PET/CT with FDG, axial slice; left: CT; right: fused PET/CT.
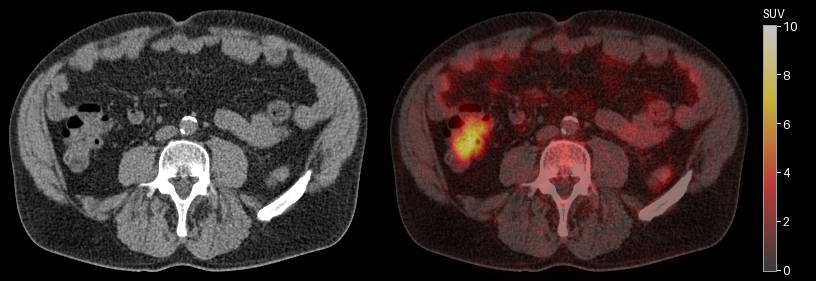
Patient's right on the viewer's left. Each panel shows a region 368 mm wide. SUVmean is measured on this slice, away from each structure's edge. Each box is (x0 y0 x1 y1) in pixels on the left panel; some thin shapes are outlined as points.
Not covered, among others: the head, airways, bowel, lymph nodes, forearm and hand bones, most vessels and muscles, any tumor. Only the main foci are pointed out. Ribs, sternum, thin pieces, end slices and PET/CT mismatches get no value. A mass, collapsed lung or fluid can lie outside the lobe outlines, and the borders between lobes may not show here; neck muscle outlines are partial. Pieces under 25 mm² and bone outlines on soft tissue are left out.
Lower abdomen, at the iliac crests.
The aorta is at (179 116 198 134), SUVmean about 1.6. The inferior vena cava is at (156 125 176 140). Left deep back muscles (191 201 248 255): SUVmean about 0.8. The right deep back muscles are at (119 198 175 254), SUVmean about 0.8. Left psoas (209 139 245 184): SUVmean about 1.2. Right psoas, (120 145 155 183), SUVmean about 1.0. The left ilium is at outline 306,170 310,170 310,175 302,194 269,220 259,220 259,210 284,195, SUVmean about 0.9. Vertebra, (145 141 208 235), SUVmean about 2.5.
There is also increased uptake at (72 117 106 159) (peak SUV 8.5 in this picture), outside the named organs.